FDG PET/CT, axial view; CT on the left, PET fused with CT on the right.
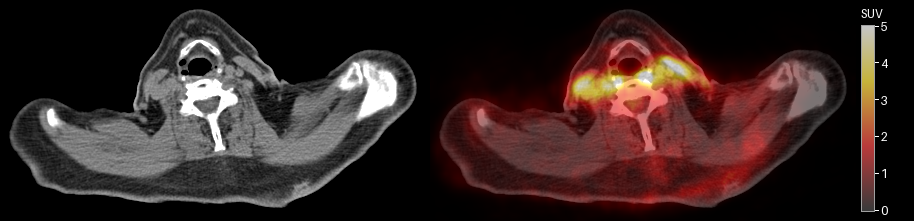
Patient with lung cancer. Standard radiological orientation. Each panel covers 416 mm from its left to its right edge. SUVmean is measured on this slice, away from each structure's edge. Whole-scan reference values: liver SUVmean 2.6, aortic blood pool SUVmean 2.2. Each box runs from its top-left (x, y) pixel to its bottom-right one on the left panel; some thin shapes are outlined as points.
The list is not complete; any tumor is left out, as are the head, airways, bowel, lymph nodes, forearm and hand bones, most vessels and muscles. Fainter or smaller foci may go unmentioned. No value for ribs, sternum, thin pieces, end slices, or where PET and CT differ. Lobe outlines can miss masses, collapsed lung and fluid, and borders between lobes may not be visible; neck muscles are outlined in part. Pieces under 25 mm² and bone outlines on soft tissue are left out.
Level of the lower cervical spine.
On this slice:
- Left paraspinal muscles (part): (225, 124) to (249, 151); mean SUV 0.9
- Right paraspinal muscles (part): (179, 126) to (206, 153); mean SUV 1.1
- Left clavicle: (335, 63) to (362, 89)
- Right clavicle: (47, 110) to (60, 126)
- Left scapula: (357, 63) to (394, 120)
- Cervical vertebrae (parts of three levels): (193, 80) to (209, 85) and (180, 80) to (236, 117) and (208, 114) to (224, 149)
There is a focus of increased uptake in the lower neck, left of the midline, next to the spine (peak above the display maximum of SUV 5), at (205, 57) to (258, 85). A focus of increased uptake lies in the lower neck, right of the midline, next to the spine, at (170, 75) to (193, 93); peak above the display maximum of SUV 5. Focal uptake in the lower neck, far right of the midline, at (144, 77) to (169, 95): SUV up to 4.8 here.